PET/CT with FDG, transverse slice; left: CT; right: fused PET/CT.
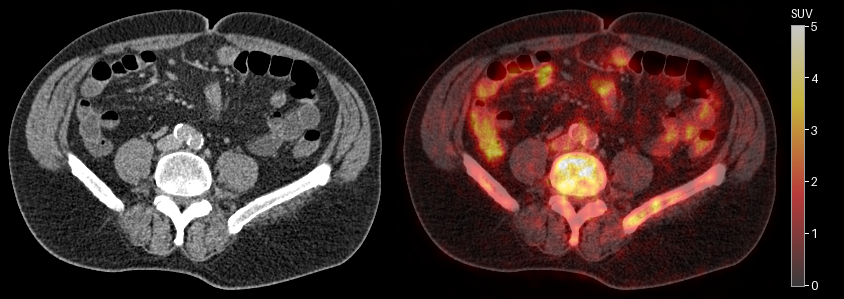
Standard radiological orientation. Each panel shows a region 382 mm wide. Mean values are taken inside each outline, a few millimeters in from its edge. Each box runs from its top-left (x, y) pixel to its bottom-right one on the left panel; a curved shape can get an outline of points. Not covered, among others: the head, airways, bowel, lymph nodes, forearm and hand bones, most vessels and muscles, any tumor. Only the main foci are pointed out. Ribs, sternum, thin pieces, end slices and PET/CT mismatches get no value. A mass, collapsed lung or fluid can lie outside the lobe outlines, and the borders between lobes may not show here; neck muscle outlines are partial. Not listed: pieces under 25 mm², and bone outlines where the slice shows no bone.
Lower abdomen, at the iliac crests.
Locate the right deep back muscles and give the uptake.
At (122, 209) to (172, 252); SUVmean about 0.7.
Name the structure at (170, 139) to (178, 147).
Inferior vena cava.
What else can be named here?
Left gluteus medius: outline (303, 198) (312, 198) (312, 201) (296, 214) (284, 220) (254, 223) (266, 213) (275, 212)
Left hip bone: outline (324, 163) (331, 166) (328, 182) (264, 209) (234, 234) (229, 231) (229, 220) (238, 210) (296, 183); SUVmean about 2.2
Right hip bone: outline (68, 152) (110, 189) (122, 203) (120, 211) (101, 202) (72, 173); SUVmean about 1.7
Left iliac artery: (188, 133) to (202, 149)
Right psoas: (114, 139) to (152, 186); SUVmean about 0.8
Left psoas: (217, 152) to (255, 191); SUVmean about 0.8
Right iliac artery: (174, 124) to (192, 141); SUVmean about 2.1
Left deep back muscles: (188, 216) to (225, 258); SUVmean about 0.8
Vertebrae (parts of two levels): (155, 152) to (211, 196) and (154, 197) to (165, 203) and outline (164, 201) (171, 201) (181, 215) (192, 204) (206, 209) (206, 214) (192, 217) (183, 226) (180, 243) (175, 243) (175, 224) (157, 208) and (201, 201) to (211, 212); SUVmean about 3.6